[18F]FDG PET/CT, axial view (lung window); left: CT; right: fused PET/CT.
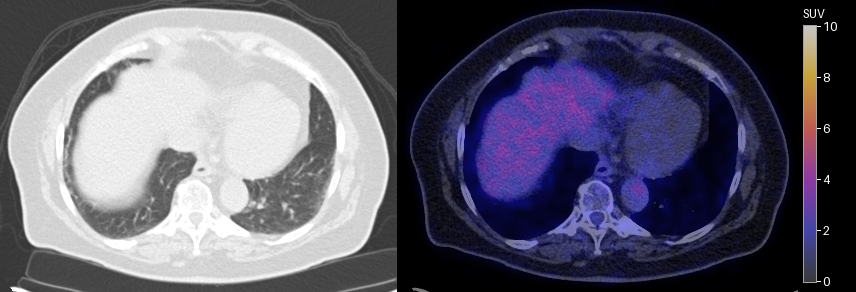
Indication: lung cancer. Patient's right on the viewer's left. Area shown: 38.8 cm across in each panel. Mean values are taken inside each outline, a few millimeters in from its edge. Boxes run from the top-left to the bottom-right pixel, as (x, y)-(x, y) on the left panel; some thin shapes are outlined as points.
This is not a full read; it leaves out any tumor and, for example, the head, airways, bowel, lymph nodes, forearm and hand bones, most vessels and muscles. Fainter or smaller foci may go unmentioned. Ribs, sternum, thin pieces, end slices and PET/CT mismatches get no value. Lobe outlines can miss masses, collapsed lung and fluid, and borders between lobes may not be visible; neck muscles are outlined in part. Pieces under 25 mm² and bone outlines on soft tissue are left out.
Level of the lung bases and upper abdomen.
| Structure | Location | Uptake |
|---|---|---|
| liver | (79, 67)-(209, 194) | SUVmean 2.9 |
| left lower lobe | (230, 141)-(335, 234) | SUVmean 0.7 |
| right lower lobe | outline (71, 118) (81, 118) (73, 150) (76, 182) (85, 195) (97, 201) (124, 198) (136, 192) (160, 149) (192, 153) (195, 163) (190, 174) (176, 184) (169, 212) (163, 220) (146, 231) (122, 239) (105, 237) (85, 222) (63, 178) (63, 139) | SUVmean 0.8 |
| right middle lobe | outline (128, 58) (150, 58) (152, 62) (125, 69) (112, 92) (94, 100) (82, 117) (71, 117) (83, 89) (100, 73) | - |
| left upper lobe | (308, 84)-(335, 142) | SUVmean 0.5 |
| myocardium | (224, 97)-(301, 172) | SUVmean 1.2 |
| left ventricle | (236, 106)-(293, 157) | SUVmean 0.9 |
| right ventricle | (211, 83)-(278, 122) | SUVmean 1.3 |
| aorta | (220, 178)-(247, 211) | SUVmean 2.2 |
| inferior vena cava | (167, 126)-(201, 151) | SUVmean 1.8 |
| left deep back muscles | (202, 233)-(249, 255) | SUVmean 0.9 |
| right deep back muscles | (142, 233)-(190, 259) | SUVmean 1.0 |
| vertebrae (parts of two levels) | (170, 181)-(226, 237) and (184, 227)-(206, 247) | SUVmean 1.6 |
| right ribs | (87, 64)-(106, 82) and (57, 126)-(62, 158) and (60, 186)-(75, 214) and (153, 207)-(179, 233) and (107, 241)-(136, 248) | - |
| left ribs | (305, 69)-(326, 92) and (337, 124)-(343, 152) and (328, 172)-(338, 197) and (217, 216)-(249, 236) and (265, 226)-(310, 245) | - |